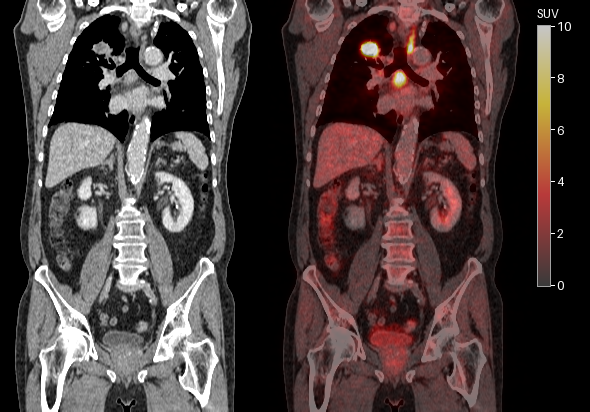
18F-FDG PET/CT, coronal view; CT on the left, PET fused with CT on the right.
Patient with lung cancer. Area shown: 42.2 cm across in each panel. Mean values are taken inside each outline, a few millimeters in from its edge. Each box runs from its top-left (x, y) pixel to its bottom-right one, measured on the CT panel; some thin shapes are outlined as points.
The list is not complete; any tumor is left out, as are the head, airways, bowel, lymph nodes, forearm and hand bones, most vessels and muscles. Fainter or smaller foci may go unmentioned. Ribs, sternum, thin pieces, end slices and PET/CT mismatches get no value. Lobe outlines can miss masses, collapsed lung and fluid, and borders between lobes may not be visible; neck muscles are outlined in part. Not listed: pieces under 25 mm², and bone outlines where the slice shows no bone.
The plane lies in the middle of the trunk.
Left adrenal gland: (157, 157) to (164, 164). The right adrenal gland is at (101, 154) to (112, 168). Urinary bladder, (102, 331) to (142, 345), peak SUV 3.5 in this picture. The left kidney is at (154, 170) to (193, 231), SUVmean 2.3. Right kidney at (76, 204) to (97, 229) and (77, 176) to (90, 199). Liver (45, 124) to (114, 186): SUVmean 2.2. Left lower lobe (151, 79) to (209, 139): SUVmean 0.5. Right lower lobe, (49, 77) to (126, 141), SUVmean 0.6. Right middle lobe: (80, 77) to (99, 91). Left upper lobe, (154, 21) to (203, 91), SUVmean 0.8. Right upper lobe (63, 15) to (123, 78): SUVmean 0.6. Spleen, (171, 131) to (207, 169), SUVmean 1.7. Left atrium at (118, 92) to (142, 106). Aorta (126, 114) to (150, 181) and (144, 49) to (161, 65): SUVmean 1.5. Left iliac vein (143, 283) to (156, 302): SUVmean 0.8. The right iliac vein is at (99, 275) to (111, 301). The portal and splenic vein is at (174, 157) to (181, 162). Pulmonary artery, (152, 67) to (170, 80) and (103, 77) to (113, 83), SUVmean 1.6. Left gluteus medius, (201, 273) to (219, 334), SUVmean 1.0. The right gluteus medius is at (26, 287) to (43, 347), SUVmean 1.1. The left gluteus minimus is at (188, 288) to (203, 336), SUVmean 1.1. Right gluteus minimus (41, 287) to (56, 340): SUVmean 0.8. Left iliopsoas outline (148, 219) (151, 219) (153, 226) (158, 230) (167, 249) (168, 259) (170, 260) (171, 288) (175, 287) (179, 279) (194, 266) (198, 268) (194, 280) (175, 301) (168, 304) (163, 301) (159, 287) (152, 276) (148, 248) (149, 238) (145, 229): SUVmean 0.6. The right iliopsoas is at outline (109, 221) (111, 221) (112, 233) (111, 256) (109, 257) (108, 267) (92, 301) (84, 312) (79, 312) (56, 289) (51, 277) (53, 275) (60, 283) (74, 292) (79, 290) (84, 262) (93, 245) (102, 237), SUVmean 0.8. The left ilium and acetabulum are at outline (201, 257) (208, 258) (211, 262) (212, 272) (209, 272) (201, 279) (188, 303) (186, 321) (190, 330) (186, 336) (172, 341) (173, 355) (170, 359) (154, 362) (152, 360) (164, 327) (166, 309) (195, 280) (199, 272) (199, 258), SUVmean 1.1. Left inferior pubic (ischiopubic) ramus: (138, 369) to (146, 381). Right ilium and acetabulum, outline (41, 264) (47, 266) (48, 278) (64, 298) (64, 301) (84, 316) (97, 359) (92, 357) (88, 359) (86, 357) (89, 346) (87, 345) (86, 347) (79, 338) (60, 332) (61, 318) (51, 294) (41, 282) (34, 278) (35, 272), SUVmean 1.2. Right inferior pubic (ischiopubic) ramus at (107, 371) to (114, 381). Left clavicle: (177, 4) to (185, 10). Right clavicle: (88, 0) to (97, 5). Left femur (168, 333) to (217, 407): SUVmean 0.7. Right femur, (39, 333) to (86, 411), SUVmean 0.6. The left humerus is at (207, 0) to (235, 23), SUVmean 0.3. The right humerus is at (37, 0) to (65, 20), SUVmean 0.4. The left scapula is at outline (207, 15) (213, 21) (222, 22) (223, 24) (220, 45) (223, 96) (220, 113) (217, 111) (219, 96) (218, 52) (213, 44) (209, 24) (207, 23) and (192, 2) to (195, 5), SUVmean 1.2. Right scapula (47, 11) to (64, 31) and (76, 0) to (81, 5): SUVmean 1.2. Vertebrae (parts of 7 levels), (130, 0) to (156, 5) and (130, 6) to (149, 21) and (136, 22) to (142, 27) and (118, 199) to (139, 216) and (114, 219) to (144, 239) and (113, 243) to (146, 261) and (114, 264) to (145, 284), SUVmean 2.1. Right ribs: (100, 6) to (118, 12) and (124, 7) to (129, 12) and (79, 22) to (87, 29) and (70, 37) to (75, 44) and (63, 54) to (67, 63) and (57, 73) to (61, 81) and (52, 90) to (56, 98) and (49, 105) to (52, 115) and (43, 125) to (45, 136) and (39, 152) to (42, 160) and (38, 178) to (41, 184). Left ribs: (152, 9) to (178, 20) and (188, 32) to (195, 38) and (197, 49) to (201, 55) and (202, 67) to (206, 76) and (205, 86) to (209, 95) and (206, 101) to (210, 108) and (207, 114) to (211, 123) and (210, 131) to (214, 141) and (212, 154) to (214, 164) and (213, 178) to (215, 184).
Focal uptake in the right lung field, in or next to the right upper lobe, at (91, 39) to (111, 59): peak above SUV 10, the top of the scale. There is a focus of increased uptake in the chest, near the midline (peak above SUV 10, the top of the scale), at (123, 71) to (139, 89). Focal uptake in the chest, near the midline, next to the aorta, at (137, 26) to (147, 55): peak above SUV 10, the top of the scale. Focal uptake in the chest, right of the midline, at (110, 69) to (114, 74): peak SUV 4.3 in this picture.